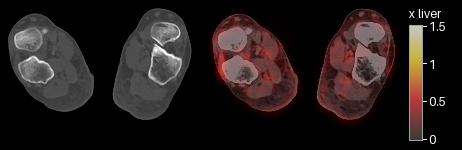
FDG PET/CT, transverse slice (bone window); left: CT; right: fused PET/CT.
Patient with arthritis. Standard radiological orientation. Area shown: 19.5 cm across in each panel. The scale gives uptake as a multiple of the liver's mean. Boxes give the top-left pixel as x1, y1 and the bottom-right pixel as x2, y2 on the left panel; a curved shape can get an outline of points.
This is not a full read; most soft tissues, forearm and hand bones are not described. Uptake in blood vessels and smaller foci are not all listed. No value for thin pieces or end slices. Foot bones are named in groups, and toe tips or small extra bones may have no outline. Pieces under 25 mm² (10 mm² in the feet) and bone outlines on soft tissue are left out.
Ankle or foot level.
| Structure | Location | Uptake |
|---|---|---|
| left tarsal bones | x1=148 y1=22 x2=182 y2=85 | mean uptake 0.1 times the liver's |
| right tarsal bones | x1=14 y1=28 x2=55 y2=84 | mean uptake 0.1 times the liver's |